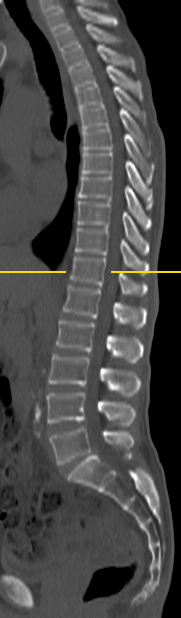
Sagittal CT along the spine; the yellow line, broken over the vertebra, marks the level of the next picture.
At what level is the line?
Level: T12.
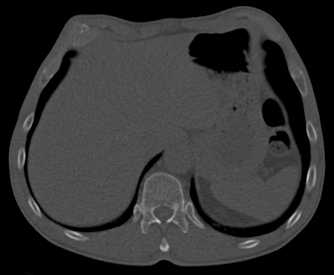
Transverse CT slice, bone window.
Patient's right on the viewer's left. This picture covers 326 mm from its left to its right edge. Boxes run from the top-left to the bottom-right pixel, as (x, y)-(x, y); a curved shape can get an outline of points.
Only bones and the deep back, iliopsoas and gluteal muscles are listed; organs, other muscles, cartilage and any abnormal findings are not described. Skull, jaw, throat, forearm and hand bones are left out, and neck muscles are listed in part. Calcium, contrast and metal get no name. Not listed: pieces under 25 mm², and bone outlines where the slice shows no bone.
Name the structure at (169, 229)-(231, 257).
Left deep back muscles.
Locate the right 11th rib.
At (64, 230)-(86, 240).
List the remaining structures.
Left 10th rib: (286, 210)-(300, 228)
Right 8th rib: (23, 112)-(33, 129)
Right deep back muscles: (100, 229)-(159, 254)
Left 8th rib: (306, 119)-(316, 140)
T12 vertebra: (140, 172)-(188, 232)
Left 12th rib: (184, 202)-(203, 228)
Right 9th rib: (18, 147)-(25, 166)
Left 7th rib: (297, 82)-(305, 95)
Left 11th rib: (240, 239)-(259, 248)
Part of T11: (160, 239)-(168, 251)
Right 10th rib: (27, 196)-(40, 215)
Left 9th rib: (306, 164)-(316, 189)
Right 12th rib: (134, 205)-(141, 219)